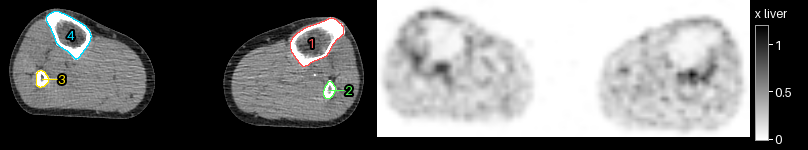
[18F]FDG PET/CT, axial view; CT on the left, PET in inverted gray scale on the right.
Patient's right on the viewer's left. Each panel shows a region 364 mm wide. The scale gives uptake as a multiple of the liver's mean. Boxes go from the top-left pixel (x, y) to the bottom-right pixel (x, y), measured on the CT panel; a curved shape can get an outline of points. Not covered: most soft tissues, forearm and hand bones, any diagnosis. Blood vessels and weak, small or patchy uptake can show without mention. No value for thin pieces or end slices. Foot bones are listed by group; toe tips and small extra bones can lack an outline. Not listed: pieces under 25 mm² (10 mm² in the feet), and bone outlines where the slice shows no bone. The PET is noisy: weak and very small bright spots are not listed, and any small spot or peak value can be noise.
Lower legs.
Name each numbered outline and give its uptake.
1: left tibia, about 0.1 x liver
2: left fibula
3: right fibula
4: right tibia, about 0.1 x liver